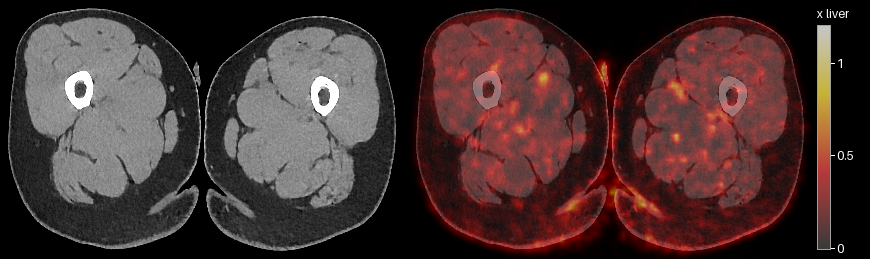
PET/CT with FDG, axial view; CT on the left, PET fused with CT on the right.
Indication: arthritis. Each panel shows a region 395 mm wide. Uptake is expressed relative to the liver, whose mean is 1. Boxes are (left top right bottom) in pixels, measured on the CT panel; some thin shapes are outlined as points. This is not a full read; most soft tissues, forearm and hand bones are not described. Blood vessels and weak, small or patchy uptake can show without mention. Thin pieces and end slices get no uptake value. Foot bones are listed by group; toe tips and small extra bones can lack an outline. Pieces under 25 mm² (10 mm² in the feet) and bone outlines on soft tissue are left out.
Thigh level.
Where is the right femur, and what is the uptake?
At (64 70 93 109); mean uptake 0.2 times the liver's.
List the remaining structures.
Left femur: (311 74 339 115); mean uptake 0.2 times the liver's